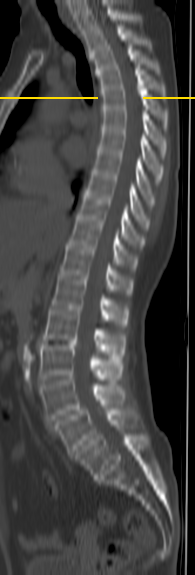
Sagittal CT along the spine; the yellow line, broken over the vertebra, marks the level of the next picture.
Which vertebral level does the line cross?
The slice is at T5.
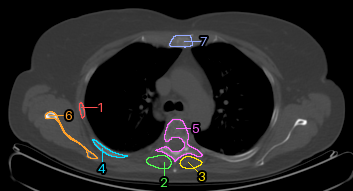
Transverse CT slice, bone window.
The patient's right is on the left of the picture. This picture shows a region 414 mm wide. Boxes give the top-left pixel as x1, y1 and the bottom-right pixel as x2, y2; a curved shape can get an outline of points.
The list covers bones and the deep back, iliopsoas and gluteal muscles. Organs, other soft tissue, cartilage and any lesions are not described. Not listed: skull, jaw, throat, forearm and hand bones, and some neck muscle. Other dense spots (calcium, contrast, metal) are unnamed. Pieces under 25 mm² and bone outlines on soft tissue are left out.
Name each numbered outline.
1: right 4th rib
2: right deep back muscles
3: left deep back muscles
4: right 5th rib
5: T5 vertebra
6: right scapula
7: sternum
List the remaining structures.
Left 2nd rib: x1=215 y1=36 x2=221 y2=40
Left 3rd rib: x1=263 y1=67 x2=273 y2=84
Left 4th rib: x1=271 y1=106 x2=277 y2=126
Left 5th rib: outline 256,147 258,147 257,150 251,156 237,161 225,160 202,150 203,148 223,156 237,156
Right 2nd rib: x1=137 y1=36 x2=143 y2=40
Right 3rd rib: x1=85 y1=67 x2=95 y2=82
Left scapula: x1=256 y1=118 x2=306 y2=164